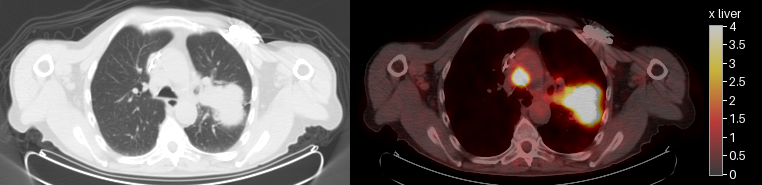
[18F]FDG PET/CT, axial slice (lung window); CT on the left, PET fused with CT on the right.
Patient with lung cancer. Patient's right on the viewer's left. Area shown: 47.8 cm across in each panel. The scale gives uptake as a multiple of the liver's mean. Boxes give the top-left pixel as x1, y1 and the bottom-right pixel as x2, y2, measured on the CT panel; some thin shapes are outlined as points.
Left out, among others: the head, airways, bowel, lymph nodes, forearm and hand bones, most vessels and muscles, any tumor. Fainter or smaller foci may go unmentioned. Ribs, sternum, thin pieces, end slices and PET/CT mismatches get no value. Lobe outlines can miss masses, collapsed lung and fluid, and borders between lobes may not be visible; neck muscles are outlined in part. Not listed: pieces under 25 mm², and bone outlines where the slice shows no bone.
Thoracic level.
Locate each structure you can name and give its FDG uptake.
Outlined structures:
Lower lobe of the left lung: x1=184 y1=108 x2=241 y2=152; about 0.4 x liver
Lower lobe of the right lung: x1=100 y1=102 x2=164 y2=156; about 0.2 x liver
Upper lobe of the left lung: x1=186 y1=32 x2=251 y2=91; about 0.3 x liver
Upper lobe of the right lung: x1=91 y1=25 x2=172 y2=127; about 0.2 x liver
Aorta: x1=162 y1=50 x2=189 y2=82 and x1=175 y1=101 x2=196 y2=124; about 0.8 x liver
Left paraspinal muscles: x1=179 y1=158 x2=199 y2=168
Right paraspinal muscles: x1=153 y1=159 x2=170 y2=168
Left humerus: x1=293 y1=58 x2=312 y2=79; about 0.3 x liver
Right humerus: x1=34 y1=54 x2=53 y2=75; about 0.3 x liver
Left scapula: outline 265,130 269,133 265,143 258,150 253,151 240,165 237,165 236,163 246,156
Right scapula: outline 76,125 80,128 94,154 106,162 105,165 94,157 91,150 84,143 77,139 73,132 73,128
Sternum: x1=147 y1=16 x2=196 y2=30
Vertebrae (parts of two levels): x1=160 y1=119 x2=183 y2=143 and outline 177,141 181,141 182,147 198,156 198,159 194,161 185,156 170,155 148,163 162,150 164,144 168,151 174,154 178,149 and x1=169 y1=156 x2=177 y2=164; about 0.6 x liver
Right ribs: x1=109 y1=15 x2=131 y2=40 and x1=89 y1=63 x2=95 y2=78 and x1=86 y1=90 x2=90 y2=103 and x1=89 y1=113 x2=94 y2=126 and x1=96 y1=136 x2=106 y2=150 and outline 158,140 161,142 158,152 143,162 120,161 122,158 137,157 149,153 155,148
Left ribs: x1=220 y1=32 x2=231 y2=42 and x1=246 y1=62 x2=252 y2=74 and x1=252 y1=88 x2=255 y2=100 and x1=248 y1=110 x2=253 y2=123 and x1=240 y1=133 x2=248 y2=144 and x1=184 y1=138 x2=199 y2=152 and x1=210 y1=152 x2=235 y2=160
There is a focus of increased uptake in the chest, near the midline, next to the aorta (peak above the display maximum of 4 x liver), at x1=156 y1=65 x2=176 y2=88. An area of increased uptake lies in the chest, left of the midline, next to the upper lobe of the left lung and the lower lobe of the left lung, covering x1=191 y1=80 x2=250 y2=128; peak above the display maximum of 4 x liver. There is a focus of increased uptake in the chest, left of the midline, next to the upper lobe of the left lung (up to 1.7 x liver), at x1=201 y1=76 x2=206 y2=81.